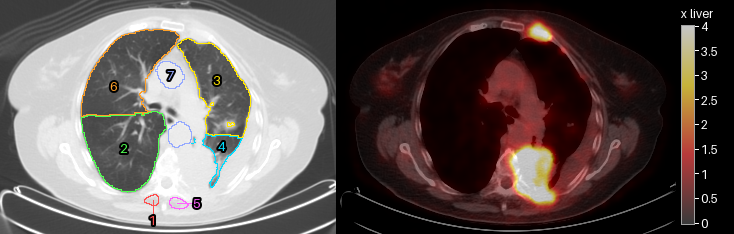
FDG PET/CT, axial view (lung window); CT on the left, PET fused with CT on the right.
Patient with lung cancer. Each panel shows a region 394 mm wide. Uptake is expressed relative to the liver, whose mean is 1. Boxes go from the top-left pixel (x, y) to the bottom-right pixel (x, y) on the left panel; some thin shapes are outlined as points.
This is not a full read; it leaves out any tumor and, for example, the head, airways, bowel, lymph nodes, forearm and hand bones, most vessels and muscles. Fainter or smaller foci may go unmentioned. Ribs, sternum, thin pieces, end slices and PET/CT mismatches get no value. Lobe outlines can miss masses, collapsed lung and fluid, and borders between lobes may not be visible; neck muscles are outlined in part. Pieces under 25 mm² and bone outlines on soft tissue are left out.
The slice passes through the chest.
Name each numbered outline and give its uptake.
1: right paraspinal muscles
2: lower lobe of the right lung, about 0.2 x liver
3: upper lobe of the left lung, about 0.3 x liver
4: lower lobe of the left lung
5: left paraspinal muscles
6: upper lobe of the right lung, about 0.2 x liver
7: aorta, about 0.8 x liver
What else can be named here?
Pulmonary artery: (180, 86) to (201, 129); about 0.8 x liver
Left scapula: (245, 139) to (279, 179)
Right scapula: outline (62, 143) (68, 144) (76, 164) (87, 178) (96, 183) (95, 185) (90, 184) (79, 173) (72, 158) (60, 149)
Sternum: (161, 21) to (184, 30)
Vertebrae (parts of two levels): (157, 149) to (178, 174) and outline (159, 172) (175, 175) (177, 183) (189, 197) (185, 199) (178, 194) (165, 197) (157, 192) (141, 195) (141, 192) (157, 179) and (162, 204) to (165, 209)
Right ribs: (77, 85) to (83, 104) and (76, 121) to (80, 137) and (83, 151) to (91, 167) and (101, 184) to (119, 194)
Left ribs: (210, 37) to (236, 68) and (250, 90) to (259, 102) and (256, 112) to (261, 125) and (252, 136) to (260, 152) and (223, 167) to (246, 193) and (179, 175) to (188, 188)
An area of increased uptake lies in the chest, left of the midline, next to the lower lobe of the left lung and the spine, covering (169, 143) to (218, 206); peak above the display maximum of 4 x liver. There is a focus of increased uptake in the chest, left of the midline, next to the upper lobe of the left lung (peak above the display maximum of 4 x liver), at (185, 21) to (212, 42).